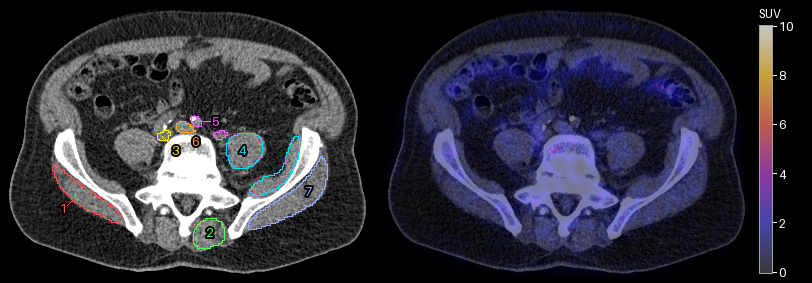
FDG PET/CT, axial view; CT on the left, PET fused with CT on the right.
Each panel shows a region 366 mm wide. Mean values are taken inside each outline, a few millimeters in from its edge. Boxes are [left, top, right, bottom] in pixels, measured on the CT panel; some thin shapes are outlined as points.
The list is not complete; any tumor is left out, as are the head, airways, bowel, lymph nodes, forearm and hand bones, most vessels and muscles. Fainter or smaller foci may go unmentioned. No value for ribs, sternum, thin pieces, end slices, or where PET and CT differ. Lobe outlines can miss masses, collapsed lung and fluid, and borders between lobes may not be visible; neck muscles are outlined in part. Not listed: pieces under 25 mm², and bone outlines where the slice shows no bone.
Pelvis.
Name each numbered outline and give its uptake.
1: right gluteus medius, mean SUV 0.8
2: left paraspinal muscles, mean SUV 0.8
3: right common iliac vein
4: left psoas and iliacus, mean SUV 1.0
5: left iliac artery
6: left common iliac vein
7: left gluteus medius, mean SUV 1.0
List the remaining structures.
Right iliac artery: [153, 112, 173, 134]
Right paraspinal muscles: [145, 213, 178, 246]; mean SUV 1.0
Right psoas muscle: [117, 130, 155, 165]; mean SUV 1.0
Right iliacus muscle: [92, 172, 121, 191]
Left iliac bone: outline 303,126 319,136 318,154 312,168 287,191 256,209 242,227 241,234 231,239 228,229 239,214 243,200 265,198 290,177 299,157; mean SUV 1.7
Right iliac bone: outline 68,127 73,130 79,160 91,180 106,192 122,193 132,206 142,226 136,236 126,226 125,218 115,205 77,179 57,159 54,151 57,136; mean SUV 1.7
Sacrum: outline 186,173 216,180 220,187 236,196 238,202 225,208 206,206 187,227 187,234 183,234 179,218 167,203 154,208 152,202 137,199 136,193 158,183 163,176 173,178; mean SUV 1.3
Vertebra: [159, 135, 218, 174]; mean SUV 1.6